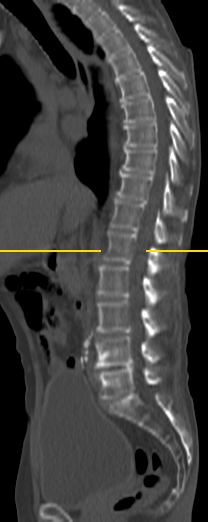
The yellow line on this side view shows where the following axial slice lies.
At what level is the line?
The line crosses the L1 vertebral body.
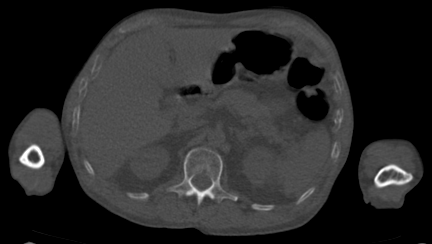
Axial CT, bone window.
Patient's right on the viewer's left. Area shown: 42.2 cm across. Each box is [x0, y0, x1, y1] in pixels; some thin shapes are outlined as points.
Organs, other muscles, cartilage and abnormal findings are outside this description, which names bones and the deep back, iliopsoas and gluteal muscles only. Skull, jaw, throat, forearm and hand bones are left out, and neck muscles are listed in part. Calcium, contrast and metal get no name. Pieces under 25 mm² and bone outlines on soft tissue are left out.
| Structure | Location |
|---|---|
| L1 vertebra | [169, 148, 236, 202] |
| left 8th rib | [334, 73, 342, 90] |
| left 9th rib | [334, 109, 342, 125] |
| left 10th rib | [331, 143, 339, 159] |
| left 11th rib | [295, 188, 313, 204] |
| left 12th rib | [252, 203, 273, 210] |
| right 8th rib | [92, 56, 99, 72] |
| right 9th rib | [80, 82, 85, 92] |
| right 10th rib | [72, 106, 79, 125] |
| right 11th rib | [85, 162, 93, 173] |
| right 12th rib | [128, 193, 148, 198] |
| left humerus | [374, 163, 412, 187] |
| right humerus | [19, 143, 44, 169] |
| left deep back muscles | [203, 202, 271, 227] |
| right deep back muscles | [129, 196, 193, 221] |